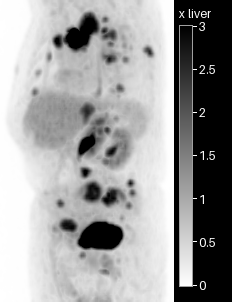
FDG PET maximum intensity projection (MIP), left anterior oblique view, rotated 60°, from the shoulders to the upper thighs; darker means more uptake.
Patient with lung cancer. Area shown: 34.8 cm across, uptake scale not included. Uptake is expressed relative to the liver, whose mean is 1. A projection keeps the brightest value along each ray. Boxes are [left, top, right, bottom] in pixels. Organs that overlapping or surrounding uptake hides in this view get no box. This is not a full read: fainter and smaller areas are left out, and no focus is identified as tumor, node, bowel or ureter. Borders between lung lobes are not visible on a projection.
Liver, [22, 87, 101, 160], projected value about 1.1 x the liver's mean. The spleen is at [106, 97, 149, 152], projected value about 0.8 x the liver's mean. Right kidney [77, 109, 111, 160]: peak above 3 times the liver's mean, the top of the scale. Left kidney [97, 129, 130, 172]: peak above 3 times the liver's mean, the top of the scale. The urinary bladder is at [72, 219, 123, 250], peak above 3 times the liver's mean, the top of the scale.
Increased uptake in the chest, right of the midline covers [63, 11, 101, 52] (peak above 3 times the liver's mean, the top of the scale). Focal uptake in the chest, right of the midline, at [52, 34, 64, 47]: peak above 3 times the liver's mean, the top of the scale. A focus of increased uptake lies over the spine, at [80, 166, 90, 177]; peak above 3 times the liver's mean, the top of the scale. A focus of increased uptake lies over the sacrum, at [101, 189, 118, 205]; peak above 3 times the liver's mean, the top of the scale. A focus of increased uptake lies over the right hip bone, at [83, 181, 101, 202]; peak above 3 times the liver's mean, the top of the scale. A focus of increased uptake lies over the right hip bone, at [59, 219, 77, 232]; peak above 3 times the liver's mean, the top of the scale.